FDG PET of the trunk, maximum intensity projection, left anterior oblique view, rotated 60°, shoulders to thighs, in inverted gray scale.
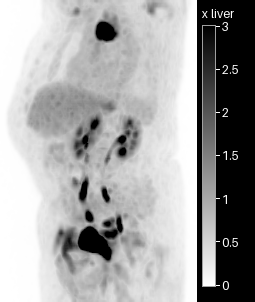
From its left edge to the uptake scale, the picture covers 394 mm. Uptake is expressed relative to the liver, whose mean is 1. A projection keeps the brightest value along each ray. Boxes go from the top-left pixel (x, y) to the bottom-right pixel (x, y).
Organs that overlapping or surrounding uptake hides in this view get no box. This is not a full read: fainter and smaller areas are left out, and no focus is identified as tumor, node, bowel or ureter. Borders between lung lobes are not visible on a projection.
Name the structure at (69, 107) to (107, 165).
Right kidney, peak above 3 times the liver's mean, the top of the scale.
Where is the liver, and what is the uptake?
At (26, 81) to (109, 140); projected value about 1.1 x the liver's mean.
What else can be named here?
Spleen: (115, 94) to (156, 127); projected value about 0.8 x the liver's mean
Left kidney: (105, 111) to (144, 167); peak above 3 times the liver's mean, the top of the scale
Urinary bladder: (70, 226) to (115, 262); peak above 3 times the liver's mean, the top of the scale
An area of increased uptake lies in the right lung field, in or next to the right upper lobe, covering (93, 14) to (119, 42); peak above 3 times the liver's mean, the top of the scale. A focus of increased uptake lies at the level of the lower neck or upper chest, 12 cm left of the midline, at (147, 1) to (154, 12); peak uptake 1.7 times the liver's mean.
Further areas of uptake project over the abdomen or pelvis at (61, 231) to (78, 257), (77, 176) to (89, 202), (100, 227) to (118, 240), (100, 186) to (110, 202), (115, 214) to (124, 232) and (84, 209) to (94, 222); highest among them: peak above 3 times the liver's mean, the top of the scale.